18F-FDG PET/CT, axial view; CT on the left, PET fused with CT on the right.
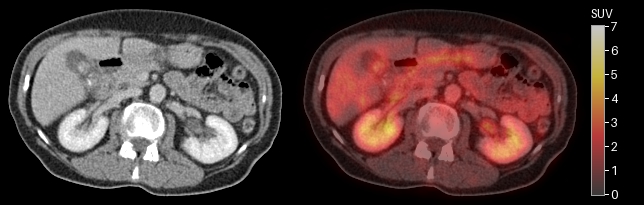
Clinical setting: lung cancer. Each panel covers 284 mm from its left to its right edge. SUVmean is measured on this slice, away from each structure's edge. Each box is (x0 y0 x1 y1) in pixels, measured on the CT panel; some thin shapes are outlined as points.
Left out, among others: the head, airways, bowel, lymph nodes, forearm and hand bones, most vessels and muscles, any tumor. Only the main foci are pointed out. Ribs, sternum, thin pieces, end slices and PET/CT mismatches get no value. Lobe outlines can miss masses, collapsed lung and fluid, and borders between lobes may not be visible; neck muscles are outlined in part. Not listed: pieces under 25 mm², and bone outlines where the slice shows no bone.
Abdominal level.
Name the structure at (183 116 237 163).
Left kidney, SUVmean about 3.1.
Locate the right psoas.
At (109 114 116 141).
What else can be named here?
Right ribs: (24 76 28 89) and (38 130 46 141)
Right deep back muscles: (75 154 131 180); SUVmean about 0.7
Stomach: (120 44 202 67); SUVmean about 1.8
Gallbladder: (66 51 93 75); SUVmean about 2.4
Liver: (30 37 119 124) and (123 37 157 55); SUVmean about 2.1
Left psoas: (164 116 174 147)
Pancreas: (114 60 159 87); SUVmean about 2.2
Aorta: (149 84 165 101); SUVmean about 2.4
Vertebrae (parts of two levels): (121 104 163 138) and (121 142 131 150) and (147 144 157 160) and (124 148 134 156) and (144 151 151 160) and (134 170 137 176); SUVmean about 2.0
Right kidney: (58 108 108 150); SUVmean about 3.6
Inferior vena cava: (114 88 139 99)
Left deep back muscles: (144 157 197 186); SUVmean about 0.8
On PET there is increased uptake at (217 136 222 143), in or next to the left kidney (peak SUV 4.2 in this picture). On PET there is increased uptake at (67 127 73 131) and (86 121 98 134), in or next to the right kidney (highest among them: peak SUV 4.9 in this picture).